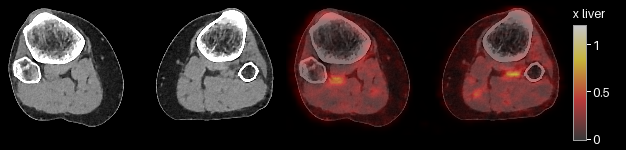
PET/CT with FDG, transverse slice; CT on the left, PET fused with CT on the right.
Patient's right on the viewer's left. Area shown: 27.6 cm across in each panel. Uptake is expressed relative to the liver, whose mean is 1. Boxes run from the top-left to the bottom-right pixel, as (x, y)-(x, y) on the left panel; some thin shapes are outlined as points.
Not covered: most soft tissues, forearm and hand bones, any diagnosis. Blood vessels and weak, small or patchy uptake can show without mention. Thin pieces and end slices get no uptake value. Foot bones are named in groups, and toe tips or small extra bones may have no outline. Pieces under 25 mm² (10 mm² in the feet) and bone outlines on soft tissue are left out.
Lower legs.
Outlined structures:
Left fibula: (240, 62)-(259, 81); mean uptake 0.1 times the liver's
Right fibula: (14, 57)-(40, 82); mean uptake 0.1 times the liver's
Left tibia: (197, 10)-(246, 61); mean uptake 0.1 times the liver's
Right tibia: (23, 11)-(83, 64); mean uptake 0.1 times the liver's